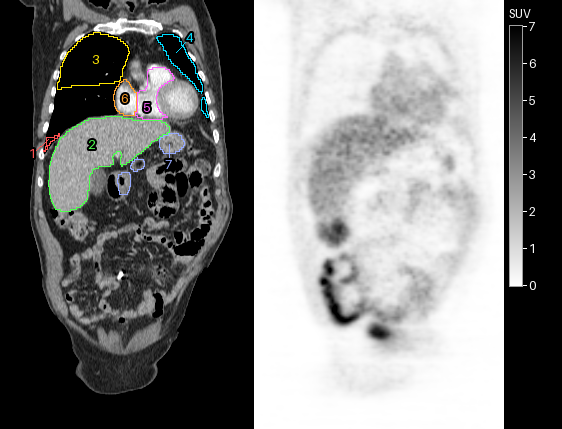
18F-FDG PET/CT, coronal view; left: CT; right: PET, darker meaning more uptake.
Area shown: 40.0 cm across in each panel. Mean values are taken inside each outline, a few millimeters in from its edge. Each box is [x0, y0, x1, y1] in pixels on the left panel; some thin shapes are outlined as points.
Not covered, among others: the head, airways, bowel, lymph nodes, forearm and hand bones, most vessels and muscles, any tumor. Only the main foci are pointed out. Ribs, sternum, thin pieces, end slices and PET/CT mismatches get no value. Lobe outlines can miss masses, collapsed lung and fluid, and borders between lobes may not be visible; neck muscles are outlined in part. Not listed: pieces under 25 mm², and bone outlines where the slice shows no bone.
The plane lies in the front part of the trunk.
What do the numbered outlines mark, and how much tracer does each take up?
1: lower lobe of the right lung
2: liver, mean SUV 2.5
3: upper lobe of the right lung, mean SUV 0.3
4: upper lobe of the left lung, mean SUV 0.5
5: right ventricle, mean SUV 2.0
6: right atrium, mean SUV 2.1
7: stomach with its contents, mean SUV 0.9
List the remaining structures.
Gallbladder: [90, 169, 104, 194]; mean SUV 1.9
Middle lobe of the right lung: [48, 82, 118, 136]; mean SUV 0.4
Heart muscle: [157, 79, 198, 119]; mean SUV 1.9
Left ventricle: [170, 86, 194, 113]; mean SUV 2.1
Aorta: [133, 73, 136, 78]
Portal or splenic vein: [115, 152, 120, 156]
Pulmonary artery: [149, 66, 156, 68]
Sternum: [113, 19, 151, 33]
Right ribs: [95, 24, 104, 31] and [76, 34, 83, 40] and [60, 52, 65, 59] and [54, 71, 59, 80] and [51, 88, 54, 96] and [49, 105, 53, 113] and [43, 124, 47, 132] and [39, 150, 42, 158] and [38, 178, 42, 186]
Left ribs: [157, 24, 160, 29] and [172, 30, 181, 36] and [187, 52, 194, 61] and [198, 71, 204, 81] and [205, 92, 209, 104] and [209, 111, 214, 121] and [213, 131, 217, 143] and [213, 165, 219, 175]
Further areas of uptake in the abdomen or pelvis: [65, 260, 104, 323], [70, 221, 90, 243], [115, 324, 135, 338] and [90, 279, 95, 282]; highest among them: peak above the display maximum of SUV 7.